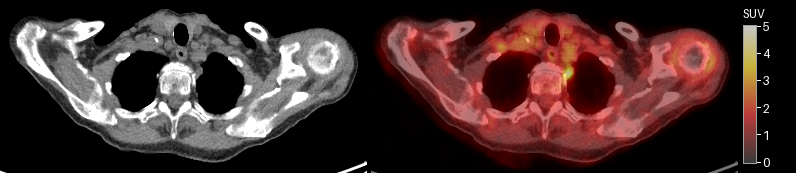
FDG PET/CT, axial view; left: CT; right: fused PET/CT.
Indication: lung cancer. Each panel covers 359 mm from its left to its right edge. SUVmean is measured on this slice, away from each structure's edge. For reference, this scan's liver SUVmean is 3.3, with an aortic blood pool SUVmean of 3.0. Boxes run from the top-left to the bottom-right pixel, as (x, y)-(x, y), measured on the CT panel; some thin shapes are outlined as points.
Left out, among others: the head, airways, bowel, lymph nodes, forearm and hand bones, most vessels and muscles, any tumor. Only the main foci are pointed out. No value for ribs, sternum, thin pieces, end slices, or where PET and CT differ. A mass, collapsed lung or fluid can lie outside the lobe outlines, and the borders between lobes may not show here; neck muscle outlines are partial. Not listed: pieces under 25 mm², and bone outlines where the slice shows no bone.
Lower neck and top of the chest.
Anatomy and uptake:
- Upper lobe of the left lung: (196, 53)-(243, 113); mean SUV 0.6, well below the liver
- Upper lobe of the right lung: (112, 51)-(166, 110); mean SUV 0.5, well below the liver
- Left lobe of the thyroid: (183, 20)-(195, 36)
- Right lobe of the thyroid: (165, 19)-(178, 33)
- Left paraspinal muscles: (179, 115)-(199, 134); mean SUV 1.4
- Right paraspinal muscles: (148, 114)-(169, 134); mean SUV 1.3
- Left clavicle: (245, 23)-(267, 41)
- Right clavicle: (41, 22)-(102, 44); mean SUV 0.9
- Left humerus: (307, 41)-(339, 76); mean SUV 1.0
- Left scapula: outline (278, 87) (277, 92) (260, 100) (252, 110) (256, 119) (277, 114) (264, 135) (228, 131) (230, 125) (241, 124) (246, 119) (247, 107) (253, 100) and (277, 43)-(305, 84) and (283, 93)-(310, 109); mean SUV 1.1
- Right scapula: outline (28, 25) (40, 28) (37, 52) (69, 91) (86, 102) (95, 96) (95, 83) (81, 68) (100, 83) (102, 105) (110, 110) (105, 119) (82, 115) (56, 82) (29, 64) (18, 44) (20, 34) and (65, 37)-(75, 53) and (108, 113)-(115, 123); mean SUV 1.0
- Vertebrae (parts of three levels): (162, 62)-(191, 72) and (160, 73)-(189, 93) and (159, 102)-(169, 114) and (179, 102)-(203, 122) and (143, 110)-(156, 121) and (170, 112)-(180, 136); mean SUV 1.8
- Right ribs: (116, 54)-(129, 61) and (106, 83)-(111, 93) and (118, 100)-(157, 118)
- Left ribs: (228, 58)-(241, 66) and (241, 86)-(250, 96) and (194, 103)-(208, 118) and (211, 109)-(238, 119)